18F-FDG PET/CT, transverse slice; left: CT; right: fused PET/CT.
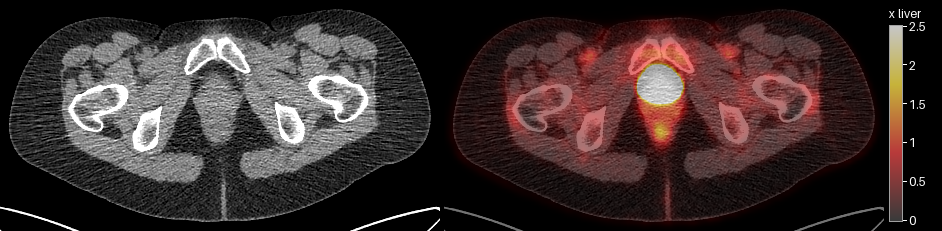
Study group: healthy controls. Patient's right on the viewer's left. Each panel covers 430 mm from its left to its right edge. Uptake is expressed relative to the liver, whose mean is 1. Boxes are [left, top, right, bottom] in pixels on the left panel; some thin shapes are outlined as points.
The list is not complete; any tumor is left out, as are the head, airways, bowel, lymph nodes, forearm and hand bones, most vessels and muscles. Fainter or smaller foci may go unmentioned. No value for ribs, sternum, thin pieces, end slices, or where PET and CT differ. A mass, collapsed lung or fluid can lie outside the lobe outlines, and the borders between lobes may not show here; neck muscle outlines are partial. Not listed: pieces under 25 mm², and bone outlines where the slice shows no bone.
The slice passes through the pelvis.
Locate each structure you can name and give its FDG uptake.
Anatomy and uptake:
Urinary bladder: [204, 73, 228, 87]
Left gluteus maximus: outline 364,120 370,122 366,133 299,169 261,178 250,178 245,172 243,162 250,154 295,150 320,131 334,126 353,126; mean uptake 0.2 times the liver's
Right gluteus maximus: [73, 131, 199, 181]; mean uptake 0.2 times the liver's
Left iliopsoas: [300, 51, 327, 70]; mean uptake 0.3 times the liver's
Right iliopsoas: [106, 59, 132, 79]; mean uptake 0.3 times the liver's
Left ischium: [274, 102, 304, 142]; mean uptake 0.5 times the liver's
Left pubic bone: [217, 37, 250, 73]; mean uptake 1.0 times the liver's
Right ischium: [133, 106, 161, 150]; mean uptake 0.5 times the liver's
Right pubic bone: [183, 39, 215, 73]; mean uptake 1.0 times the liver's
Left femur: [307, 75, 368, 122]; mean uptake 0.4 times the liver's
Right femur: [69, 83, 128, 131]; mean uptake 0.3 times the liver's
On PET there is increased uptake at [193, 64, 238, 103], in or next to the urinary bladder (peak over 2.5 x liver, where the scale ends). The bladder's area of uptake on PET is larger than its outline on the CT.